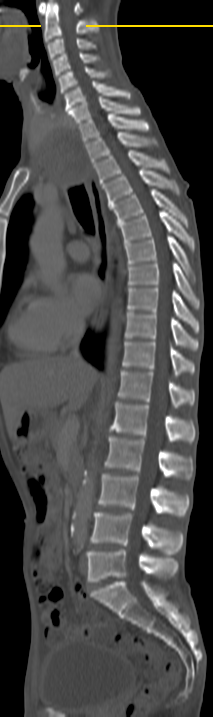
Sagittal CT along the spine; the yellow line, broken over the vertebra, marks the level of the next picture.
The line crosses the C2 vertebral body.
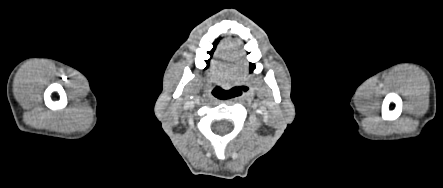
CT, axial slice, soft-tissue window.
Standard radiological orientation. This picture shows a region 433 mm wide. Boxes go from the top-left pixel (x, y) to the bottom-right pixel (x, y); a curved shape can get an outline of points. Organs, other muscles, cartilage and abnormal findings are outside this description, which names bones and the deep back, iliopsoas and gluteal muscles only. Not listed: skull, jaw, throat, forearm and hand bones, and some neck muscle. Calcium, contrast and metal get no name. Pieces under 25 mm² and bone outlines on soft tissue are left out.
Anatomy:
- C2 vertebra: (199, 104) to (245, 157)
- Left humerus: (382, 93) to (401, 120)
- Right humerus: (44, 83) to (66, 109)